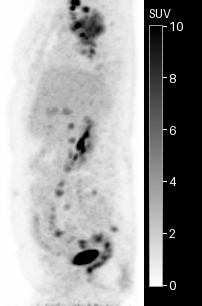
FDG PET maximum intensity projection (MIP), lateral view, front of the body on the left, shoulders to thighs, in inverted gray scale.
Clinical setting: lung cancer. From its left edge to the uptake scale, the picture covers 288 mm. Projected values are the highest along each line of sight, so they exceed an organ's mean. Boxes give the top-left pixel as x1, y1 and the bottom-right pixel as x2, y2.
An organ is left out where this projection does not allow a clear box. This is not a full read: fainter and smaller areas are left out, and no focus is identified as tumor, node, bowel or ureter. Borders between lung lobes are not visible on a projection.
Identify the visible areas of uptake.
Visible uptake, head to foot:
Liver: x1=27 y1=64 x2=113 y2=149; around SUV 2.6 as projected
Bladder: x1=63 y1=235 x2=105 y2=276; peak above the display maximum of SUV 10
Kidney region: x1=62 y1=107 x2=100 y2=173; peak above the display maximum of SUV 10
An area of increased uptake lies at the levels from the lower neck down to the chest, covering x1=67 y1=0 x2=105 y2=62; peak above the display maximum of SUV 10.
Further areas of uptake project over the abdomen or pelvis at x1=92 y1=232 x2=112 y2=263, x1=53 y1=229 x2=65 y2=237, x1=55 y1=188 x2=64 y2=197, x1=46 y1=107 x2=58 y2=114, x1=62 y1=107 x2=72 y2=116 and x1=68 y1=137 x2=75 y2=144; highest among them: SUV up to 9.1 here.